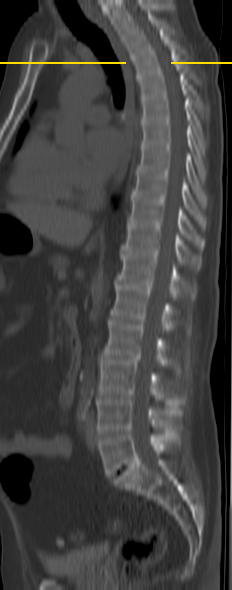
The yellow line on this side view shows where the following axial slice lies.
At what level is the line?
Level: T4.
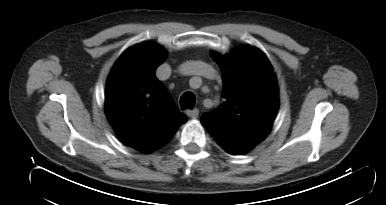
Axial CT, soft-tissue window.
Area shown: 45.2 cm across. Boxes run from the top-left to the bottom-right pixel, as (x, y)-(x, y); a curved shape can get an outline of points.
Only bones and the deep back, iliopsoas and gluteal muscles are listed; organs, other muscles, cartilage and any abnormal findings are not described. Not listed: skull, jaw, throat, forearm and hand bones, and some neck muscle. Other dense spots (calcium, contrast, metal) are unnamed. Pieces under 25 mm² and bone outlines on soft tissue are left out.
On this slice:
T4 vertebra: (181, 120)-(204, 146) and (176, 150)-(208, 165)
Left 2nd rib: (247, 38)-(269, 58)
Left 3rd rib: (274, 112)-(283, 132)
Left 4th rib: (229, 155)-(251, 163)
Right 2nd rib: (119, 37)-(137, 53)
Right 3rd rib: (96, 86)-(103, 105)
Right 4th rib: (108, 135)-(126, 153)
Sternum: (173, 31)-(222, 46)
Left scapula: outline (320, 102) (327, 102) (332, 108) (320, 123) (318, 157) (310, 160) (312, 144) (308, 140) (296, 141) (283, 147) (310, 128) (315, 107)
Right scapula: outline (52, 94) (65, 95) (68, 120) (78, 133) (107, 146) (112, 152) (77, 137) (71, 142) (74, 153) (66, 152) (63, 147) (69, 140) (70, 130) (64, 119) (63, 107) (50, 98)
Left deep back muscles: (194, 159)-(218, 175)
Right deep back muscles: (156, 156)-(184, 172)